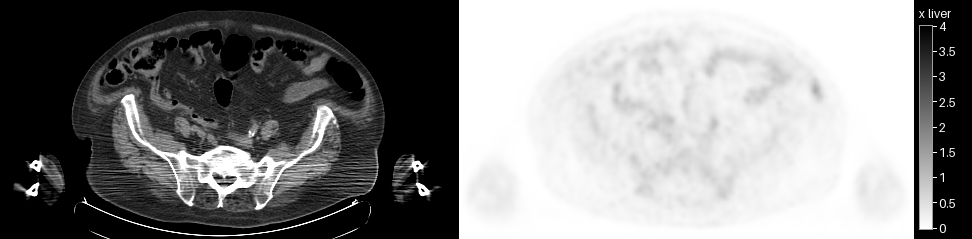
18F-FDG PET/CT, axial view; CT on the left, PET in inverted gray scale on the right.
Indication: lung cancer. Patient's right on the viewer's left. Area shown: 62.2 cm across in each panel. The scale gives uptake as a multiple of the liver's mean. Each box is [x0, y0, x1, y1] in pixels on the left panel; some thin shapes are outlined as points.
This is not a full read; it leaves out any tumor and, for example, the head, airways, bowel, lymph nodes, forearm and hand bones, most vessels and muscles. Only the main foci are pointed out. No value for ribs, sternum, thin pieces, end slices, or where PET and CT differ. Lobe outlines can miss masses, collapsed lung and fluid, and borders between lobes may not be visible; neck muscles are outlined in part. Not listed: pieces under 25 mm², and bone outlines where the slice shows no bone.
Pelvis.
Left iliac artery at [248, 124, 257, 136]. Right iliac artery: [191, 125, 198, 131]. Left iliac vein at [239, 138, 252, 147]. The right iliac vein is at [197, 130, 205, 138]. Left deep back muscles, [226, 191, 251, 211], mean uptake 0.3 times the liver's. The right deep back muscles are at [196, 188, 216, 208], mean uptake 0.3 times the liver's. Left gluteus maximus at [275, 194, 298, 205]. The right gluteus maximus is at [146, 184, 174, 202], mean uptake 0.2 times the liver's. The left gluteus medius is at outline 330,131 334,131 338,137 338,148 336,157 328,169 289,192 277,193 277,185 284,174 290,168 318,153 325,145, mean uptake 0.2 times the liver's. Right gluteus medius outline 114,124 122,127 129,142 136,149 170,170 175,181 172,186 163,186 142,172 132,171 124,165 113,142: mean uptake 0.3 times the liver's. Right gluteus minimus at outline 121,116 125,120 129,130 139,146 133,143 128,137 121,124. Left iliacus, outline 313,117 312,143 294,156 275,158 273,150 281,145 294,145, mean uptake 0.4 times the liver's. Left psoas, [260, 121, 278, 139], mean uptake 0.3 times the liver's. Right iliacus, [139, 114, 181, 151], mean uptake 0.3 times the liver's. Right psoas, [175, 118, 192, 135], mean uptake 0.5 times the liver's. Left ilium, outline 320,106 327,107 332,117 324,128 319,144 314,150 281,172 271,190 271,197 261,208 257,209 255,198 272,161 291,161 312,146, mean uptake 0.5 times the liver's. Right ilium, outline 127,95 133,96 142,136 161,151 172,154 183,152 182,162 194,191 191,205 187,204 177,193 177,179 168,161 139,142 132,133 121,102, mean uptake 0.6 times the liver's. The sacrum is at [183, 148, 271, 201], mean uptake 0.5 times the liver's. Vertebra at [221, 146, 242, 154].